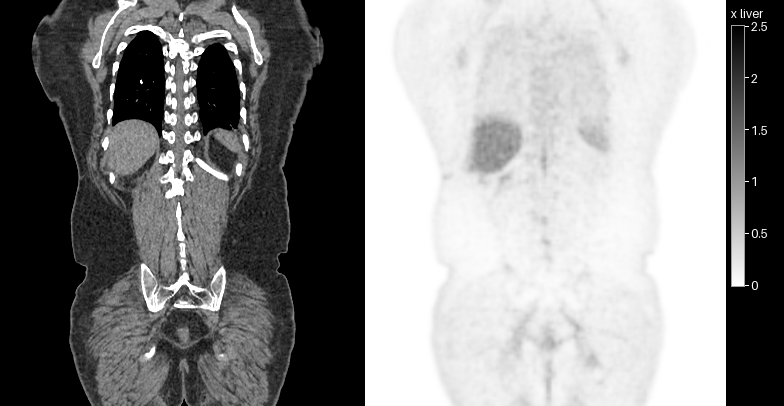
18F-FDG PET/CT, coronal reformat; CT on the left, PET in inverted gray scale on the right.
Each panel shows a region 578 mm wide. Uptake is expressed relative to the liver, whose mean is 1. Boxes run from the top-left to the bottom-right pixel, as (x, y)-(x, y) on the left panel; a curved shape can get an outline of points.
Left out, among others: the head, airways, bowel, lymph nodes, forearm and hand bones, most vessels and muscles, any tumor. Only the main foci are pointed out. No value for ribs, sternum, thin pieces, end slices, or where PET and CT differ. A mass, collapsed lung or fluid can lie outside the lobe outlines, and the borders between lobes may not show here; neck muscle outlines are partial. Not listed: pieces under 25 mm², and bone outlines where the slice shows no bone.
The plane lies in the back part of the trunk.
[{"structure": "liver", "location": "(106, 120)-(158, 175)", "uptake": "here 1.0 times the whole liver's mean"}, {"structure": "left lower lobe", "location": "(196, 44)-(239, 134)", "uptake": "mean uptake 0.3 times the liver's"}, {"structure": "right lower lobe", "location": "(113, 34)-(164, 135)", "uptake": "mean uptake 0.3 times the liver's"}, {"structure": "right upper lobe", "location": "(136, 31)-(150, 36)"}, {"structure": "spleen", "location": "(213, 129)-(242, 154)", "uptake": "mean uptake 0.6 times the liver's"}, {"structure": "left deep back muscles", "location": "(182, 170)-(224, 283) and (184, 16)-(203, 39)", "uptake": "mean uptake 0.1 times the liver's"}, {"structure": "right deep back muscles", "location": "(136, 189)-(179, 283) and (161, 12)-(179, 36)", "uptake": "mean uptake 0.1 times the liver's"}, {"structure": "left gluteus maximus", "location": "(202, 277)-(268, 405)", "uptake": "mean uptake 0.2 times the liver's"}, {"structure": "right gluteus maximus", "location": "(92, 277)-(165, 405)", "uptake": "mean uptake 0.2 times the liver's"}, {"structure": "left ilium", "location": "(210, 265)-(225, 310)", "uptake": "mean uptake 0.1 times the liver's"}, {"structure": "left ischium", "location": "(219, 355)-(223, 358)"}, {"structure": "right ilium", "location": "(141, 264)-(156, 310)", "uptake": "mean uptake 0.1 times the liver's"}, {"structure": "right ischium", "location": "(145, 349)-(153, 358)"}, {"structure": "sacrum", "location": "(155, 273)-(214, 310)", "uptake": "mean uptake 0.1 times the liver's"}, {"structure": "left scapula", "location": "outline (233, 7) (251, 29) (256, 49) (261, 56) (260, 63) (256, 62) (247, 29) (234, 17)"}, {"structure": "right scapula", "location": "outline (119, 0) (135, 0) (135, 2) (133, 5) (122, 9) (108, 26) (103, 38) (98, 66) (94, 66) (93, 59) (98, 53) (106, 26) (119, 8)"}, {"structure": "vertebrae (parts of 15 levels)", "location": "(180, 13)-(182, 20) and (178, 29)-(183, 36) and (164, 32)-(189, 49) and (192, 34)-(199, 43) and (169, 47)-(191, 59) and (184, 63)-(188, 72) and (171, 66)-(174, 80) and (184, 82)-(188, 91) and (171, 84)-(175, 93) and (172, 98)-(176, 109) and (184, 98)-(189, 109) and (169, 114)-(175, 125) and (185, 114)-(191, 125) and (168, 132)-(174, 143) and (185, 132)-(191, 143) and (166, 151)-(173, 162) and (183, 151)-(192, 163) and (161, 167)-(184, 197) and (185, 169)-(193, 181) and (165, 191)-(169, 197) and (176, 202)-(180, 219) and (177, 221)-(184, 239) and (180, 243)-(185, 257) and (181, 259)-(185, 270)", "uptake": "mean uptake 0.4 times the liver's"}, {"structure": "right ribs", "location": "(125, 25)-(163, 37) and (116, 43)-(125, 55) and (163, 47)-(168, 56) and (165, 62)-(169, 72) and (113, 63)-(117, 75) and (166, 78)-(169, 88) and (109, 84)-(114, 100) and (166, 94)-(170, 105) and (107, 110)-(112, 124) and (165, 111)-(169, 122) and (163, 130)-(167, 138) and (103, 138)-(107, 150) and (159, 154)-(165, 163) and (109, 173)-(114, 182)"}, {"structure": "left ribs", "location": "(200, 29)-(231, 40) and (225, 43)-(238, 53) and (193, 47)-(203, 55) and (234, 60)-(241, 74) and (190, 62)-(196, 69) and (189, 78)-(194, 87) and (240, 82)-(245, 99) and (190, 94)-(194, 103) and (241, 107)-(245, 124) and (192, 113)-(197, 122) and (193, 132)-(199, 140) and (243, 136)-(248, 150) and outline (195, 158) (203, 161) (203, 163) (209, 167) (210, 170) (215, 171) (216, 173) (225, 174) (228, 179) (218, 178) (213, 173) (198, 165) and (236, 164)-(241, 175)"}]